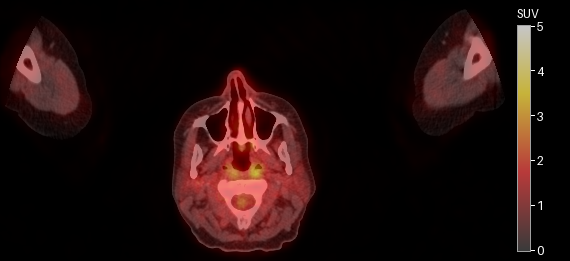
FDG PET/CT, axial slice; fused image.
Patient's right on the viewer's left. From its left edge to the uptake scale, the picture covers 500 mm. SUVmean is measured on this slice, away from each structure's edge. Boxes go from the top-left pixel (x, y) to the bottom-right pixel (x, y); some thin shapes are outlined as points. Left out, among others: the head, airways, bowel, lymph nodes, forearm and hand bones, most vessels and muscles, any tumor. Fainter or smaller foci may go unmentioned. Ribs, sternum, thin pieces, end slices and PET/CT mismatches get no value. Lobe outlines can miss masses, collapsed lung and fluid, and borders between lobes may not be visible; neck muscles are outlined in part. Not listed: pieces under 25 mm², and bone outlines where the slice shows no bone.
Level of the upper cervical spine.
Outlined structures:
- Left humerus: (463, 37) to (490, 79); mean SUV 1.1
- Right humerus: (17, 47) to (40, 83); mean SUV 1.0
- Cervical vertebrae (parts of two levels): (218, 180) to (227, 192) and (258, 180) to (267, 189) and (221, 180) to (263, 229); mean SUV 1.7